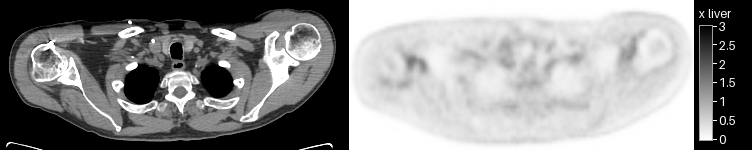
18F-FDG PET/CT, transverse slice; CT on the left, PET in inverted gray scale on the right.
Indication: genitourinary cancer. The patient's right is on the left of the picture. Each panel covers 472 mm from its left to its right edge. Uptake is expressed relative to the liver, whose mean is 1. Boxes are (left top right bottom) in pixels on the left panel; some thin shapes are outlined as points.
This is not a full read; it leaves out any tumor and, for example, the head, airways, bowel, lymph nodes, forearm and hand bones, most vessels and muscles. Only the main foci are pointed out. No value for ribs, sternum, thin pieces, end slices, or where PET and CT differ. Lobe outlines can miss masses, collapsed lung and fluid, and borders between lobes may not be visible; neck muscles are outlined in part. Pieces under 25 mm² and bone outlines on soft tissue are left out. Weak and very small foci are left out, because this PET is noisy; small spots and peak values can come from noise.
The slice passes through the thoracic inlet.
Structures:
Left upper lobe: (201 67 230 96)
Right upper lobe: (126 68 157 102)
Left thyroid lobe: (176 35 193 51); mean uptake 0.7 times the liver's
Right thyroid lobe: (162 35 175 54)
Left deep back muscles: (185 101 202 119); mean uptake 0.6 times the liver's
Right deep back muscles: (156 102 177 121); mean uptake 0.6 times the liver's
Left clavicle: (211 28 236 39)
Right clavicle: (119 27 143 37); mean uptake 0.3 times the liver's
Left humerus: (285 23 320 60); mean uptake 0.3 times the liver's
Right humerus: (31 42 68 81); mean uptake 0.6 times the liver's
Left scapula: outline 273,32 278,33 274,41 275,48 278,50 284,48 298,61 298,64 287,68 287,79 266,98 257,116 250,121 244,121 241,119 242,116 262,100 272,84 272,77 264,56 266,39; mean uptake 0.7 times the liver's
Right scapula: outline 71,57 84,94 99,110 109,115 119,126 119,130 111,124 109,118 103,114 102,116 88,103 79,87 58,80; mean uptake 0.6 times the liver's
Vertebrae (parts of three levels): (170 72 183 76) and (168 76 190 92) and outline 188,93 193,93 194,96 185,102 182,112 174,101 165,97 171,95 181,99 and (196 100 202 107) and (157 102 166 110); mean uptake 0.8 times the liver's
Right ribs: (126 62 137 70) and (161 79 166 86) and (112 81 122 90) and (118 99 157 112)
Left ribs: (219 61 229 66) and (192 78 197 82) and (234 78 243 87) and (204 97 239 108)